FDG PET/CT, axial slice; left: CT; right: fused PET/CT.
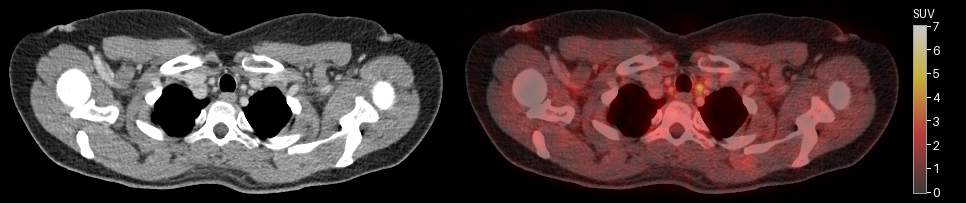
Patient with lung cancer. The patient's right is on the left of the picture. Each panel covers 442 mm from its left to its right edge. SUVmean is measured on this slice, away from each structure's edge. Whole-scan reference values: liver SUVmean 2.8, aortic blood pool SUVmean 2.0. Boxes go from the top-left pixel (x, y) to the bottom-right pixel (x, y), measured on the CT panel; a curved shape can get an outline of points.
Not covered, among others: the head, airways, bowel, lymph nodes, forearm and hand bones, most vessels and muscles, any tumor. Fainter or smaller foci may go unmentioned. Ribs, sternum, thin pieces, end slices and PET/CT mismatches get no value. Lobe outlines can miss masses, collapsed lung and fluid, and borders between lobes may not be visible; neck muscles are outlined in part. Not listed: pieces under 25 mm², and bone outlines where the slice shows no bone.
The slice passes through the thoracic inlet.
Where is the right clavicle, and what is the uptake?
At (160, 55) to (202, 74); SUVmean about 1.1.
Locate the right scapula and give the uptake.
At (56, 90) to (118, 123) and (76, 131) to (93, 158); SUVmean about 1.3.
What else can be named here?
Left upper lobe: (244, 88) to (291, 136); SUVmean about 0.7, well below the liver
Vertebra: outline (215, 105) (219, 111) (223, 109) (231, 114) (238, 130) (254, 140) (254, 147) (247, 147) (234, 138) (220, 144) (207, 136) (185, 141) (185, 137) (207, 122) (210, 109); SUVmean about 1.9
Left clavicle: (243, 55) to (283, 72); SUVmean about 1.3
Left humerus: (368, 80) to (396, 111)
Right ribs: (145, 89) to (161, 104) and (198, 111) to (204, 121) and (138, 122) to (161, 139)
Right humerus: (56, 68) to (91, 103); SUVmean about 0.8
Left scapula: (335, 96) to (379, 165) and (296, 145) to (314, 151); SUVmean about 1.5
Right deep back muscles: (182, 139) to (215, 162); SUVmean about 1.0
Right upper lobe: (155, 85) to (207, 135); SUVmean about 0.6, well below the liver
Left ribs: (287, 99) to (300, 113) and (238, 113) to (250, 129) and (264, 136) to (298, 148)
Left deep back muscles: (224, 142) to (255, 165); SUVmean about 1.1